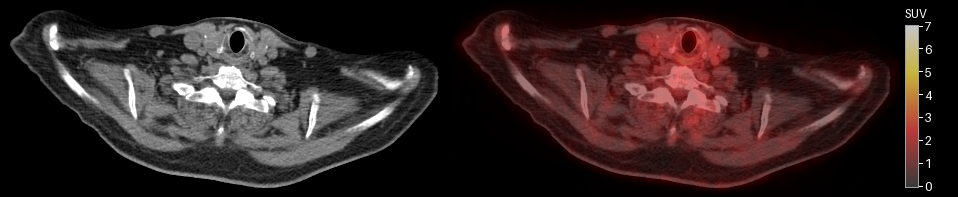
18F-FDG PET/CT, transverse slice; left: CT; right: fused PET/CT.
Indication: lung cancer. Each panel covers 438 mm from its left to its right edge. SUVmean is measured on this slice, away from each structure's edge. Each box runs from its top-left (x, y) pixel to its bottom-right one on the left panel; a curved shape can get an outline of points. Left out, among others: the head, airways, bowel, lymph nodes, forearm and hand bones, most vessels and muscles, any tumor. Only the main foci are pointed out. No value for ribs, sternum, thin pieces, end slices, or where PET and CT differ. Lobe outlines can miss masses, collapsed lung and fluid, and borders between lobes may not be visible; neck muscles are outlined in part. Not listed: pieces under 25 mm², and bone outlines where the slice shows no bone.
The slice passes through the thoracic inlet.
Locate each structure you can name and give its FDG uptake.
Structures:
- Left thyroid lobe: (253, 44) to (265, 58)
- Right thyroid lobe: (204, 36) to (218, 57)
- Left deep back muscles: (230, 108) to (262, 139); SUVmean about 1.8
- Right deep back muscles: (183, 105) to (216, 133); SUVmean about 1.4
- Left clavicle: (369, 74) to (401, 87) and (406, 68) to (411, 78)
- Right clavicle: (50, 26) to (59, 48)
- Left scapula: (354, 107) to (392, 128) and (309, 112) to (315, 132)
- Right scapula: (62, 71) to (86, 95) and (128, 83) to (134, 114)
- Vertebrae (parts of two levels): outline (222, 66) (238, 69) (243, 79) (261, 90) (250, 84) (242, 85) (238, 88) (249, 92) (244, 94) (247, 101) (230, 107) (238, 88) (220, 87) (210, 78) (194, 79) (215, 76) and (187, 88) to (218, 101) and (245, 94) to (267, 111) and (213, 97) to (222, 105); SUVmean about 2.0
- Right rib: (174, 83) to (193, 95)
- Left rib: (264, 97) to (275, 104)